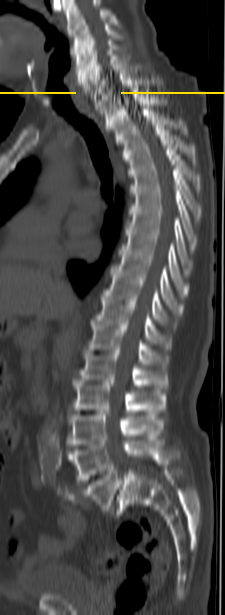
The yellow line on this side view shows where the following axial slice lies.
Level: C7.
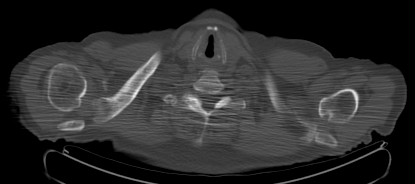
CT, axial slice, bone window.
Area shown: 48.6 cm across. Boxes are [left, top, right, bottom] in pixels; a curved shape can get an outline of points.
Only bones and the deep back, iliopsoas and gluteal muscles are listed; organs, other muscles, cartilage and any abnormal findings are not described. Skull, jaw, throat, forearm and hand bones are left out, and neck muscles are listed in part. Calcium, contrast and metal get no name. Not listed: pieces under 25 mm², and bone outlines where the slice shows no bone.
Anatomy:
C7: [193, 72, 224, 93] and [202, 111, 211, 115]
Part of T1: [172, 95, 205, 113] and [216, 97, 245, 107] and [205, 116, 208, 124]
Right rib 1: [163, 94, 174, 102]
Left clavicle: [304, 123, 316, 140] and [272, 93, 275, 103]
Right clavicle: outline 157,53 159,60 155,68 133,98 112,117 105,120 96,118 99,115 90,107 90,101 116,94
Left humerus: [319, 88, 358, 123]
Right humerus: [47, 64, 87, 110]
Left scapula: [315, 124, 336, 146]
Right scapula: [59, 119, 83, 130]
Left paraspinal muscles: [211, 114, 233, 140]
Right paraspinal muscles: [172, 111, 198, 135]